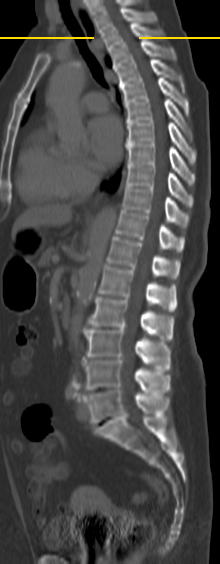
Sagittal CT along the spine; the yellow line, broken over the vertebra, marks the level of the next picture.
The line runs through the body of T2.
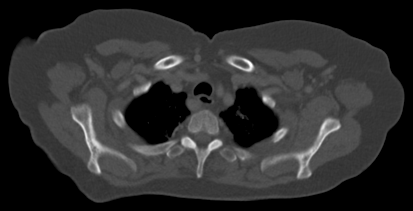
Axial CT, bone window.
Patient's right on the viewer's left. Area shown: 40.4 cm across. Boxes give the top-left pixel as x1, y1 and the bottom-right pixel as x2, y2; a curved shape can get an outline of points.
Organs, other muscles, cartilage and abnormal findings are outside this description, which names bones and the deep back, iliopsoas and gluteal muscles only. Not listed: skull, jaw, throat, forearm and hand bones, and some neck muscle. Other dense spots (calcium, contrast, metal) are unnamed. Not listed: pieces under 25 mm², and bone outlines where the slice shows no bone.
[{"structure": "T2 vertebra", "location": "x1=188 y1=110 x2=218 y2=134 and outline 220,142 221,145 212,149 204,159 199,177 197,175 199,159 195,154 195,150 188,146 194,144 199,149 205,149"}, {"structure": "part of T3", "location": "x1=166 y1=136 x2=194 y2=157 and x1=220 y1=149 x2=236 y2=160 and x1=209 y1=139 x2=219 y2=145"}, {"structure": "left 1st rib", "location": "x1=263 y1=95 x2=274 y2=108"}, {"structure": "left 2nd rib", "location": "x1=272 y1=129 x2=287 y2=141"}, {"structure": "left 3rd rib", "location": "x1=236 y1=150 x2=250 y2=158"}, {"structure": "right 1st rib", "location": "x1=134 y1=82 x2=150 y2=95"}, {"structure": "right 2nd rib", "location": "x1=114 y1=110 x2=124 y2=126"}, {"structure": "right 3rd rib", "location": "x1=131 y1=141 x2=176 y2=154"}, {"structure": "left clavicle", "location": "x1=226 y1=55 x2=255 y2=72"}, {"structure": "right clavicle", "location": "x1=153 y1=55 x2=183 y2=70"}, {"structure": "left scapula", "location": "outline 327,116 337,119 340,127 324,139 311,158 307,177 296,176 297,162 293,158 263,164 263,160 273,160 274,156 306,148"}, {"structure": "right scapula", "location": "outline 81,104 88,104 92,110 98,139 132,160 134,168 130,168 121,157 104,154 99,158 100,173 89,169 89,150 83,131 71,116 71,109"}, {"structure": "left deep back muscles", "location": "x1=206 y1=155 x2=236 y2=177"}, {"structure": "right deep back muscles", "location": "x1=166 y1=152 x2=196 y2=174"}]